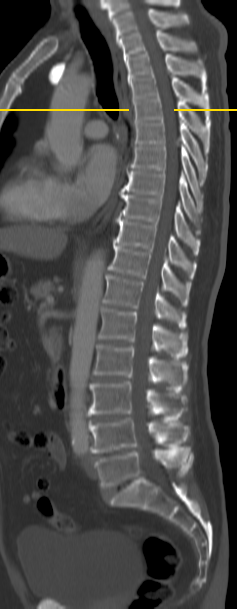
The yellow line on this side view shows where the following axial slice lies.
The line runs through the body of T5.
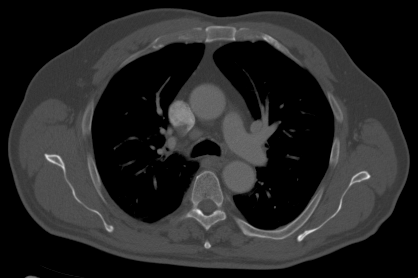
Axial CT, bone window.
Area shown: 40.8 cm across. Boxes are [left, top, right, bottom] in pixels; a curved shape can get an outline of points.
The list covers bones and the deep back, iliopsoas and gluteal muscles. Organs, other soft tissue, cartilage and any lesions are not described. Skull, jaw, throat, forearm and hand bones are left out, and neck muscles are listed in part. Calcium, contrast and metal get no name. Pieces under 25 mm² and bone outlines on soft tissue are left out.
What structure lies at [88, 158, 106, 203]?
Right rib 5.
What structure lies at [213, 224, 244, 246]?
Left paraspinal muscles.
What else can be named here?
Left rib 3: [287, 51, 298, 61]
Left rib 5: [330, 139, 338, 166]
Left scapula: outline 363,170 369,173 369,177 353,183 348,188 336,214 319,228 308,233 301,240 297,240 303,231 320,225 336,210 352,176
Left rib 6: outline 321,190 320,198 306,221 284,238 247,235 232,216 259,230 280,230 295,221
Part of T4: [205, 241, 210, 247]
Sternum: [203, 26, 239, 41]
T5: [173, 171, 226, 229]
Left rib 4: [328, 93, 341, 121]
Right rib 4: [82, 102, 92, 135]
Right paraspinal muscles: [168, 221, 201, 243]
Right scapula: outline 46,154 56,154 62,159 67,179 77,197 88,207 99,212 113,228 111,231 107,230 98,214 76,200 62,169 49,162 45,157
Right rib 3: [120, 48, 147, 66]